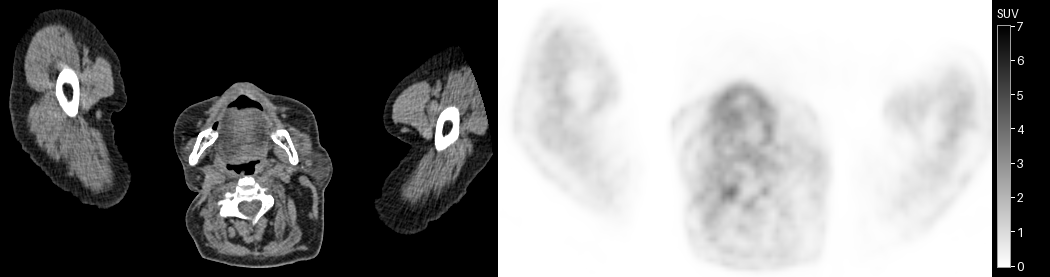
[18F]FDG PET/CT, axial view; left: CT; right: PET, darker meaning more uptake.
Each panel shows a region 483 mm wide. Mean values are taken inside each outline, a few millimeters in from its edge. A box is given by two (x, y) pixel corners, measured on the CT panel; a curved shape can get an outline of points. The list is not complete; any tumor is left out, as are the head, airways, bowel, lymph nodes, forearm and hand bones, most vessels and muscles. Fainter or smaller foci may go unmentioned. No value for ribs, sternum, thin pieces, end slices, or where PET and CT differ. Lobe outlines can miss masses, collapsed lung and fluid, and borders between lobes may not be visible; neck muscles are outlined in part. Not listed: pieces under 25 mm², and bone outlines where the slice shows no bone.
Level of the upper cervical spine.
| Structure | Location | Uptake |
|---|---|---|
| left humerus | (436, 105)-(459, 149) | SUVmean 1.2 |
| right humerus | (56, 65)-(78, 115) | SUVmean 1.2 |
| cervical vertebrae (parts of two levels) | (239, 178)-(253, 185) and (219, 184)-(273, 225) | SUVmean 1.3 |